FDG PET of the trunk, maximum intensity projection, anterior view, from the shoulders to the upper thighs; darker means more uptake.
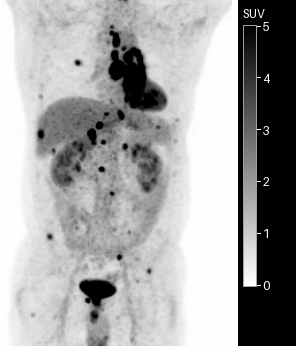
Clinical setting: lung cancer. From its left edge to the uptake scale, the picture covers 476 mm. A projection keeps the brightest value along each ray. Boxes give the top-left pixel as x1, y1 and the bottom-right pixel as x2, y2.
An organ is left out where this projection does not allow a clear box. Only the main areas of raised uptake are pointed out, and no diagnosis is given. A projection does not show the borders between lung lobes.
| Structure | Location | Uptake |
|---|---|---|
| heart | x1=103 y1=71 x2=167 y2=112 | peak above SUV 5, the top of the scale |
| liver | x1=36 y1=97 x2=142 y2=160 | projected value about SUV 2.7 |
| right kidney | x1=48 y1=138 x2=92 y2=195 | peak above SUV 5, the top of the scale |
| left kidney | x1=125 y1=141 x2=165 y2=199 | peak above SUV 5, the top of the scale |
| urinary bladder | x1=78 y1=278 x2=117 y2=307 | peak above SUV 5, the top of the scale |
Increased uptake in the chest, left of the midline covers x1=107 y1=45 x2=148 y2=103 (peak above SUV 5, the top of the scale). There is a focus of increased uptake over the right adrenal gland (peak above SUV 5, the top of the scale), at x1=86 y1=128 x2=97 y2=145. Focal uptake over the spine, at x1=95 y1=121 x2=103 y2=129: peak above SUV 5, the top of the scale. Focal uptake in the chest, left of the midline, at x1=108 y1=29 x2=121 y2=48: peak above SUV 5, the top of the scale. Focal uptake over the spine, at x1=98 y1=166 x2=105 y2=172: peak above SUV 5, the top of the scale. Focal uptake in the lower chest or upper abdomen, left of the midline, at x1=116 y1=108 x2=125 y2=120: peak above SUV 5, the top of the scale.
Further increased uptake at x1=90 y1=311 x2=98 y2=319 (peak above SUV 5, the top of the scale) lies outside the named organs, though on this projection it may overlap them. There is also increased uptake at x1=37 y1=129 x2=44 y2=139 on this projection (peak above SUV 5, the top of the scale).